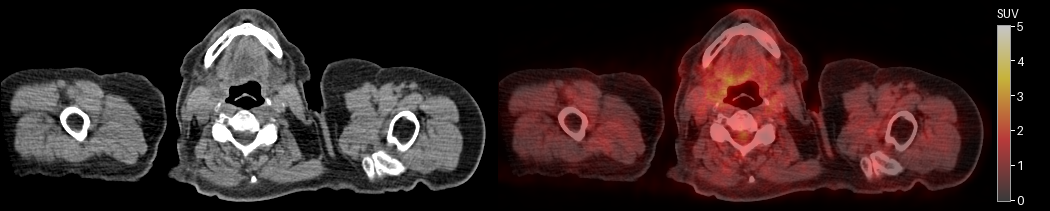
[18F]FDG PET/CT, axial view; left: CT; right: fused PET/CT.
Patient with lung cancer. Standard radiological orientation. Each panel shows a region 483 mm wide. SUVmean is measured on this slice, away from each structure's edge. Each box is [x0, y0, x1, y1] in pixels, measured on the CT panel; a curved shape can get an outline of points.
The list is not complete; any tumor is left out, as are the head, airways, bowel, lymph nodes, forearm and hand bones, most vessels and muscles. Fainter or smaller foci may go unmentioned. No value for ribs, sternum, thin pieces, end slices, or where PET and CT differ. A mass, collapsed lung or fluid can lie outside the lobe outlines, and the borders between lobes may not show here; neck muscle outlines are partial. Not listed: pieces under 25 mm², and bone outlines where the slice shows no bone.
Level of the middle cervical spine.
| Structure | Location | Uptake |
|---|---|---|
| left deep back muscles (part) | [260, 160, 268, 167] | - |
| left clavicle | [363, 158, 373, 177] | - |
| left humerus | [387, 110, 418, 151] | SUVmean 0.7 |
| right humerus | [60, 107, 89, 140] | SUVmean 0.8 |
| left scapula | [372, 152, 403, 174] | SUVmean 0.9 |
| cervical vertebrae (parts of two levels) | [212, 111, 256, 136] and [252, 123, 257, 130] and outline 269,125 276,128 276,139 270,144 260,142 247,154 227,137 223,141 215,137 218,136 218,128 223,126 235,142 248,146 258,132 | SUVmean 1.3 |